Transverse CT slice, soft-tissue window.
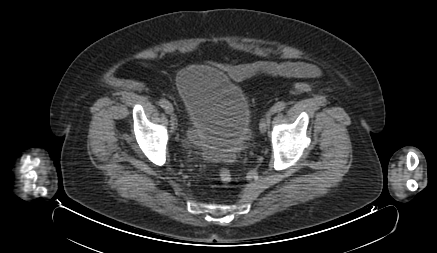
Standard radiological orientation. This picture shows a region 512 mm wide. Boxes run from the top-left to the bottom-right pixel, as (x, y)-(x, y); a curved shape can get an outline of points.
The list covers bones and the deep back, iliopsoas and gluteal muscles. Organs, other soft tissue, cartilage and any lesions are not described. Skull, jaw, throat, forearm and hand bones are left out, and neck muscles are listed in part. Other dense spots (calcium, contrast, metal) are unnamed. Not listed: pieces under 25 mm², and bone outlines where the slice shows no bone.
Pelvis.
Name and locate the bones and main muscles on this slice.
Labeled structures:
Left iliac bone and acetabulum: (272, 113)-(309, 169)
Right pelvic bone: (133, 105)-(167, 165)
Sacrum: (187, 202)-(249, 222)
Left gluteus maximus: (249, 170)-(342, 220)
Right gluteus maximus: (102, 163)-(187, 220)
Left gluteus medius: (309, 120)-(347, 170)
Right gluteus medius: (89, 112)-(129, 162)
Left gluteus minimus: outline (318, 115) (324, 117) (319, 141) (309, 158) (300, 163) (310, 142) (314, 122)
Right gluteus minimus: outline (116, 107) (125, 110) (127, 129) (142, 152) (142, 157) (136, 155) (120, 137) (113, 117)
Left iliopsoas muscle: (275, 98)-(320, 123)
Right iliopsoas muscle: (124, 94)-(166, 126)